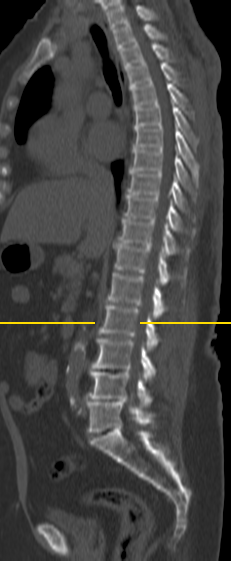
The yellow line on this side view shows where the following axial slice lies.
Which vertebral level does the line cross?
The slice is at L2.
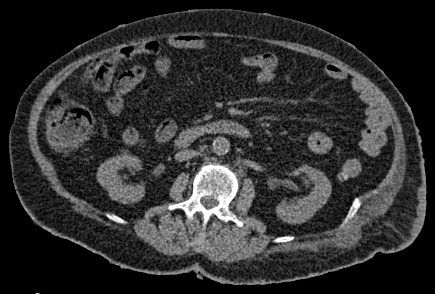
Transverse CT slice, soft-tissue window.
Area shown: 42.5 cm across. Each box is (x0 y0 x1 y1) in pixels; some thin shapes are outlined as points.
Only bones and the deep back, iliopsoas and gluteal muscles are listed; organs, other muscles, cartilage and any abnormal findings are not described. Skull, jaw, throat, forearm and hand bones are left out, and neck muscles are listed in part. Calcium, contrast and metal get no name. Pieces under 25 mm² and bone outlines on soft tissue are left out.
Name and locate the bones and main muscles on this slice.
Anatomy:
- L2 vertebra: (169 165 242 224)
- Left 11th rib: (348 204 359 217)
- Left 12th rib: (275 236 293 241)
- Right 12th rib: (106 214 123 221)
- Left deep back muscles: (209 222 259 260)
- Right deep back muscles: (140 213 199 252)
- Left psoas: (235 179 251 212)
- Right psoas: (172 173 187 198)